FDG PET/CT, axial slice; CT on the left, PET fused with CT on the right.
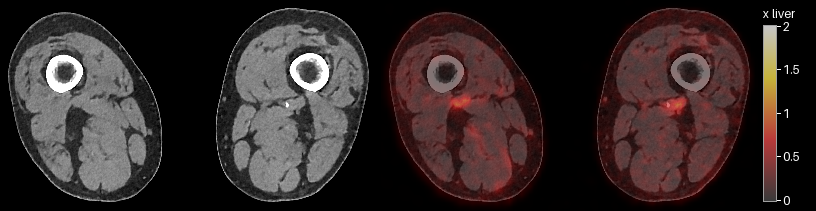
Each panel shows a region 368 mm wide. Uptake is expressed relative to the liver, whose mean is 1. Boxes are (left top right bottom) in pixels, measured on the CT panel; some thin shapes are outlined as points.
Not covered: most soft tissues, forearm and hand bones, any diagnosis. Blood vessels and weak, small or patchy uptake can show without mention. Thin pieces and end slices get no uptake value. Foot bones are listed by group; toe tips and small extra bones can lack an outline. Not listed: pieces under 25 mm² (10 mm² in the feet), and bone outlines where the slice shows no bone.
Thighs.
| Structure | Location | Uptake |
|---|---|---|
| left femur | (291 52 329 91) | about 0.1 x liver |
| right femur | (46 55 82 92) | about 0.1 x liver |